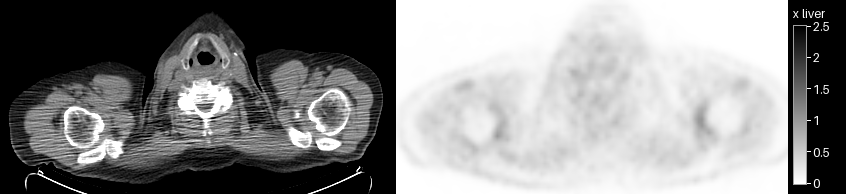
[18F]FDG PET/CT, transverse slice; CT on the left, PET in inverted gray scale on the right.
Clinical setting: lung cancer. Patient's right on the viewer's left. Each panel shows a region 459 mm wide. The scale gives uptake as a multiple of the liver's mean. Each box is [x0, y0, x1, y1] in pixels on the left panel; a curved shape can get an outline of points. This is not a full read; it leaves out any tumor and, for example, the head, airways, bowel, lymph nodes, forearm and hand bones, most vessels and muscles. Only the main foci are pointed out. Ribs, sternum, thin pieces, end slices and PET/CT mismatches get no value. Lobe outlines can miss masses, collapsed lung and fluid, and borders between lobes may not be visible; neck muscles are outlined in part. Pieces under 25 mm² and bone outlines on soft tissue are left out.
Middle of the neck.
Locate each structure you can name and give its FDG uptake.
The left deep back muscles (part) are at [212, 116, 232, 138], mean uptake 0.5 times the liver's. The right deep back muscles (part) are at [180, 121, 197, 138], mean uptake 0.4 times the liver's. The left clavicle is at [289, 128, 311, 146], mean uptake 0.5 times the liver's. The right clavicle is at [106, 139, 121, 156]. Left humerus, [309, 89, 349, 136], mean uptake 0.2 times the liver's. Right humerus, [64, 106, 103, 149], mean uptake 0.2 times the liver's. Left scapula [310, 132, 339, 150]: mean uptake 0.3 times the liver's. The right scapula is at [79, 138, 106, 163], mean uptake 0.3 times the liver's. Cervical vertebrae (parts of two levels) [178, 82, 228, 107] and [212, 94, 230, 112] and [182, 102, 195, 113] and [195, 108, 212, 118] and [204, 119, 208, 126]: mean uptake 0.4 times the liver's.